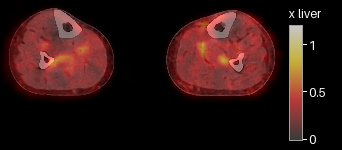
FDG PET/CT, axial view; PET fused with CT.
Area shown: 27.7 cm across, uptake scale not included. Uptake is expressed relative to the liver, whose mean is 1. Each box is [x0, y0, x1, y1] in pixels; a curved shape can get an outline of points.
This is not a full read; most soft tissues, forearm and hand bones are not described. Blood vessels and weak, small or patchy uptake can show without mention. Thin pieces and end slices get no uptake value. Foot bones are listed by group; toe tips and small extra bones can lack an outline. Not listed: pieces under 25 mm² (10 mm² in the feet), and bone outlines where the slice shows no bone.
The slice passes through the lower legs.
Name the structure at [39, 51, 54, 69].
Right fibula.
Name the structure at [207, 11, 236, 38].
Left tibia, mean uptake 0.2 times the liver's.
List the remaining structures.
Right tibia: [53, 8, 81, 38]; mean uptake 0.2 times the liver's
Left fibula: [230, 53, 244, 70]